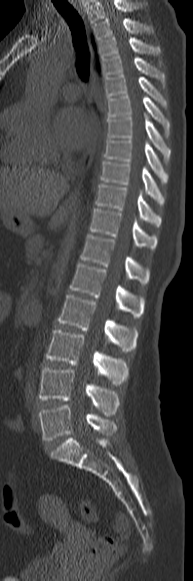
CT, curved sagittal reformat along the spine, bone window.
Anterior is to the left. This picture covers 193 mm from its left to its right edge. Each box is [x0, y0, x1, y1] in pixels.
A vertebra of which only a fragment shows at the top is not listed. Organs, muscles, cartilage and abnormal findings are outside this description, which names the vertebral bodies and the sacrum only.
The T1 vertebra is at [87, 4, 103, 19]. The T2 vertebra is at [94, 22, 110, 36]. The T3 vertebra is at [99, 40, 116, 55]. T4: [102, 58, 121, 74]. The T5 vertebra is at [105, 77, 126, 95]. The T6 vertebra is at [108, 97, 130, 116]. The T7 vertebra is at [108, 119, 132, 137]. T8: [106, 141, 132, 160]. The T9 vertebra is at [102, 162, 129, 184]. The T10 vertebra is at [96, 185, 126, 208]. The T11 vertebra is at [91, 211, 120, 233]. The T12 vertebra is at [82, 235, 113, 265]. L1: [71, 265, 104, 294]. L2 at [59, 296, 95, 329]. L3 at [47, 331, 83, 362]. L4: [39, 368, 74, 398]. The L5 vertebra is at [40, 406, 71, 439]. Sacrum and coccyx at [50, 438, 152, 554].